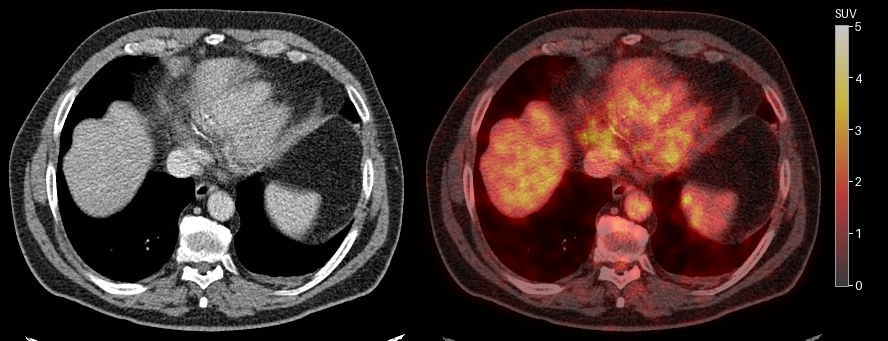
[18F]FDG PET/CT, axial slice; CT on the left, PET fused with CT on the right.
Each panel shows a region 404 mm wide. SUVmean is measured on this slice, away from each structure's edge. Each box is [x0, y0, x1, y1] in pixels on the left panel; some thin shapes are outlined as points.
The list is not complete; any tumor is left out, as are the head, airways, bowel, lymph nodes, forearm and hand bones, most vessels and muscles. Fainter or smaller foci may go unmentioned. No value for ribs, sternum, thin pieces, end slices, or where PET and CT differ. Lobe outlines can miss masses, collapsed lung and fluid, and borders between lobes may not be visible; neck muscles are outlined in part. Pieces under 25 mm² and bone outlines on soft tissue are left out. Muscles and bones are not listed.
Level of the lung bases and upper abdomen.
On this slice:
- Liver: [64, 103, 151, 214] and [198, 58, 237, 92]; SUVmean 2.4
- Left lower lobe: [235, 177, 349, 282]; SUVmean 0.7, well below the liver
- Right lower lobe: [56, 163, 194, 282] and [59, 138, 69, 159]; SUVmean 0.5, well below the liver
- Right middle lobe: outline 122,56 155,60 151,65 129,70 131,85 126,99 112,100 101,116 79,120 72,127 71,136 61,140 65,120 79,93 105,64; SUVmean 0.4, well below the liver
- Left upper lobe: [341, 101, 357, 122]
- Spleen: [266, 183, 318, 236]; SUVmean 1.8, below the liver
- Myocardium: [224, 103, 291, 169]; SUVmean 2.5, similar to the liver
- Right atrium: [172, 123, 201, 157]
- Right ventricle: [192, 80, 272, 134]; SUVmean 2.2, similar to the liver
- Aorta: [207, 192, 234, 220]; SUVmean 2.4, similar to the liver
- Inferior vena cava: [167, 149, 198, 177]; SUVmean 1.9, below the liver